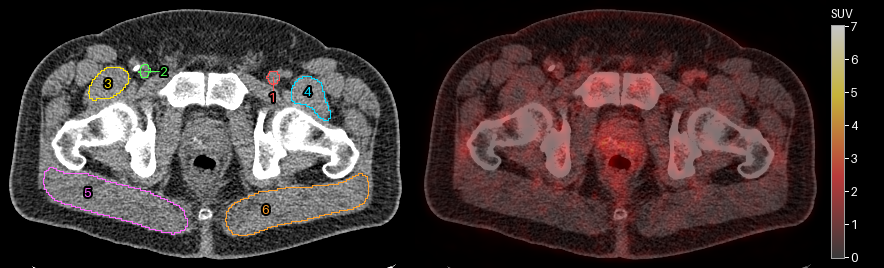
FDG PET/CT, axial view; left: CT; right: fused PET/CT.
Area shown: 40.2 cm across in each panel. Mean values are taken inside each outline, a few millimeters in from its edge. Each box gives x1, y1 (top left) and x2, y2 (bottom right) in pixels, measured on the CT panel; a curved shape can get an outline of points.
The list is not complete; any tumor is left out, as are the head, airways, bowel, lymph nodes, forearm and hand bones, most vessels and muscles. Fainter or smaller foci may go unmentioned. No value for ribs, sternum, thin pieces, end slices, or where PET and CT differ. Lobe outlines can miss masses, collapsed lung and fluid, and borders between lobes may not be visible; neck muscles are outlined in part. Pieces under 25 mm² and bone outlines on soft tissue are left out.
The slice passes through the pelvis.
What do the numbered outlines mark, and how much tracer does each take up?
1: left femoral vein
2: right femoral vein
3: right iliopsoas, SUVmean 0.8
4: left iliopsoas, SUVmean 0.7
5: right gluteus maximus, SUVmean 0.6
6: left gluteus maximus, SUVmean 0.6
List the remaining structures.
Left femoral artery: x1=281 y1=70 x2=291 y2=78
Right femoral artery: x1=129 y1=59 x2=139 y2=70
Left acetabulum and ischium: x1=252 y1=113 x2=287 y2=180; SUVmean 1.0
Left pubic bone: x1=206 y1=73 x2=247 y2=109; SUVmean 1.5
Right pubic bone: x1=161 y1=71 x2=204 y2=107; SUVmean 1.6
Right acetabulum and ischium: x1=126 y1=119 x2=154 y2=177; SUVmean 1.1
Coccyx or lowest sacrum: x1=198 y1=208 x2=211 y2=218
Left femur: x1=272 y1=106 x2=358 y2=177; SUVmean 0.6
Right femur: x1=52 y1=102 x2=137 y2=169; SUVmean 0.7